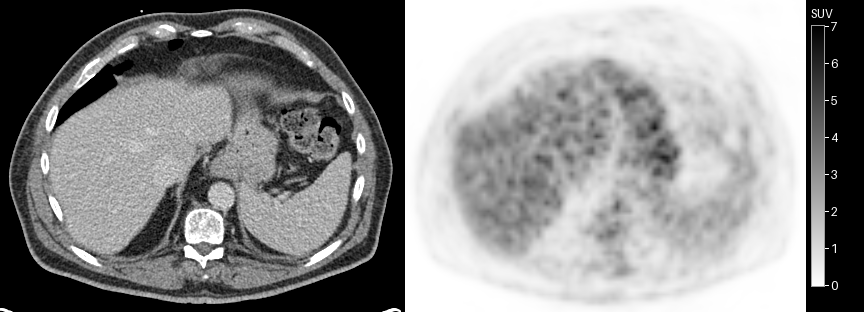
18F-FDG PET/CT, transverse slice; CT on the left, PET in inverted gray scale on the right.
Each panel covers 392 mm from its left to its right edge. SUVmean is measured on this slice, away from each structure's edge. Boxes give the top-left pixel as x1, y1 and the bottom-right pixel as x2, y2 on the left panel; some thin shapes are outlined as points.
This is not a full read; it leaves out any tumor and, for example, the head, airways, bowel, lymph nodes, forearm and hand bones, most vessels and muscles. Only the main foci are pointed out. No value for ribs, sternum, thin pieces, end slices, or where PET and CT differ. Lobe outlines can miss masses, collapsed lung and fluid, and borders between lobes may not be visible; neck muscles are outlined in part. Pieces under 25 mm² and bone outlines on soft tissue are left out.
Lower chest and upper abdomen.
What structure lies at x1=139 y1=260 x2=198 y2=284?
Right paraspinal muscles, mean SUV 1.1.
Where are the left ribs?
At x1=342 y1=92 x2=354 y2=113 and x1=356 y1=135 x2=364 y2=153 and x1=353 y1=177 x2=363 y2=201 and x1=304 y1=242 x2=338 y2=265.
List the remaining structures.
Right ribs: x1=76 y1=60 x2=97 y2=87 and x1=45 y1=108 x2=57 y2=131 and x1=41 y1=154 x2=47 y2=173 and x1=50 y1=197 x2=61 y2=221 and x1=73 y1=248 x2=100 y2=265
IVC: x1=155 y1=157 x2=178 y2=184; mean SUV 2.7, similar to the liver
Middle lobe of the right lung: outline 127,62 131,65 114,75 112,87 58,122 65,103 91,78 107,66 115,68 and x1=170 y1=40 x2=180 y2=48; mean SUV 0.6, well below the liver
Vertebra: x1=185 y1=209 x2=223 y2=242 and x1=185 y1=248 x2=221 y2=265; mean SUV 2.6
Stomach with its contents: x1=222 y1=111 x2=277 y2=184; mean SUV 3.9; within 1 cm of its outline or inside it: SUV up to 6.3 here
Liver: x1=50 y1=80 x2=232 y2=253; mean SUV 3.0
Aorta: x1=208 y1=182 x2=234 y2=208; mean SUV 1.9, below the liver
Left paraspinal muscles: x1=210 y1=262 x2=267 y2=285; mean SUV 1.4
Spleen: x1=239 y1=152 x2=351 y2=253; mean SUV 2.1, below the liver
Right ventricle: x1=213 y1=71 x2=269 y2=96